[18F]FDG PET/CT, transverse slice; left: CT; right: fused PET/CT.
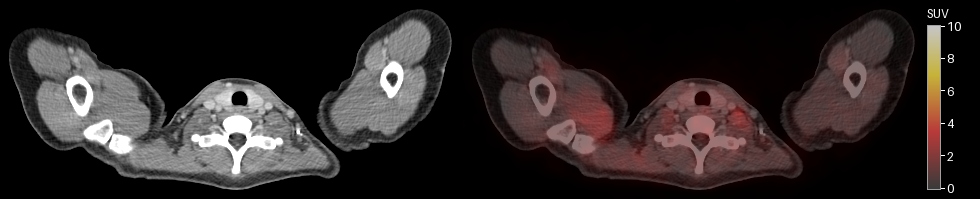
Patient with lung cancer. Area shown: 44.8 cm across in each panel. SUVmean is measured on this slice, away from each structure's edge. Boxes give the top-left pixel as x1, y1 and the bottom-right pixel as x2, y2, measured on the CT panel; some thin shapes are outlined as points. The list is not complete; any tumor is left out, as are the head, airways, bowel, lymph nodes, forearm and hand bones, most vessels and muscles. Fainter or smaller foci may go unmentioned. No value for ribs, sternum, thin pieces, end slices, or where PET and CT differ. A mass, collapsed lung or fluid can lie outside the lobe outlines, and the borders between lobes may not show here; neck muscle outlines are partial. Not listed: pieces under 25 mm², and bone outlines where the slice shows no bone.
The slice passes through the thoracic inlet.
[{"structure": "left thyroid lobe", "location": "x1=244 y1=90 x2=263 y2=110"}, {"structure": "right thyroid lobe", "location": "x1=215 y1=90 x2=234 y2=109"}, {"structure": "left deep back muscles", "location": "x1=244 y1=150 x2=271 y2=170", "uptake": "SUVmean 1.0"}, {"structure": "right deep back muscles", "location": "x1=202 y1=148 x2=231 y2=170", "uptake": "SUVmean 0.8"}, {"structure": "right clavicle", "location": "x1=110 y1=135 x2=133 y2=152"}, {"structure": "left humerus", "location": "x1=381 y1=61 x2=402 y2=97", "uptake": "SUVmean 0.6"}, {"structure": "right humerus", "location": "x1=66 y1=75 x2=92 y2=116", "uptake": "SUVmean 0.7"}, {"structure": "right scapula", "location": "x1=84 y1=120 x2=111 y2=143", "uptake": "SUVmean 0.9"}, {"structure": "vertebrae (parts of two levels)", "location": "x1=223 y1=116 x2=251 y2=132 and x1=199 y1=134 x2=227 y2=146 and x1=247 y1=136 x2=274 y2=149 and x1=220 y1=141 x2=254 y2=172", "uptake": "SUVmean 1.5"}, {"structure": "right rib", "location": "x1=192 y1=134 x2=199 y2=140"}, {"structure": "left rib", "location": "x1=275 y1=138 x2=281 y2=143"}]